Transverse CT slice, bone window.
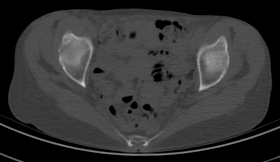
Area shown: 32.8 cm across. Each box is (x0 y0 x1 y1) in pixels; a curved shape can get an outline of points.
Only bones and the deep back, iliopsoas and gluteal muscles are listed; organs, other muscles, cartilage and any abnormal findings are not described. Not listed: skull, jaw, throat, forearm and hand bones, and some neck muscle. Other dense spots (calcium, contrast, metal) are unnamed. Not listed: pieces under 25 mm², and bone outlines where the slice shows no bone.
Pelvis.
Anatomy:
Left ilium and acetabulum: (197 36 229 90)
Right ilium and acetabulum: (59 31 92 86)
Coccyx or lowest sacrum: (116 131 162 145)
Right femur: (69 47 77 53)
Left gluteus maximus: outline 252,81 254,84 251,89 229,111 184,129 170,131 174,119 186,110 235,86
Right gluteus maximus: outline 38,77 46,78 81,98 110,123 115,136 66,114 43,91
Left gluteus medius: (235 32 261 85)
Right gluteus medius: (24 29 48 77)
Left gluteus minimus: (224 35 241 81)
Right gluteus minimus: (42 34 63 74)
Left iliopsoas: (200 22 228 43)
Right iliopsoas: (61 15 89 36)